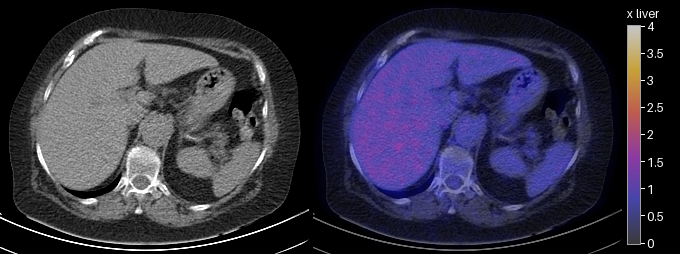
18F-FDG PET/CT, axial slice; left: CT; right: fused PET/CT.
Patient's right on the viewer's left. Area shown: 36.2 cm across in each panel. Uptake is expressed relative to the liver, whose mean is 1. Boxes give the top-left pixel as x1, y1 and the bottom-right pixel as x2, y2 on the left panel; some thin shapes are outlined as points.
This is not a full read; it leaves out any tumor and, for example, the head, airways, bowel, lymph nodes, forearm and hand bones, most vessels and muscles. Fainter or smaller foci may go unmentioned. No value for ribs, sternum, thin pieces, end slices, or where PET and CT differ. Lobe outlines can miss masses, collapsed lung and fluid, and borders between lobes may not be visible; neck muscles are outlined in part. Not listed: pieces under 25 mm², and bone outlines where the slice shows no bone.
Lower chest and upper abdomen.
Liver x1=40 y1=39 x2=218 y2=189: mean uptake on this slice 1.0 times the whole liver's mean. The right lower lobe is at outline 119,176 117,184 104,193 82,198 70,191 87,192 101,190 110,185. Spleen x1=177 y1=142 x2=259 y2=196: mean uptake 0.8 times the liver's. Stomach x1=179 y1=68 x2=233 y2=130: mean uptake 0.8 times the liver's. Aorta x1=142 y1=118 x2=169 y2=147: mean uptake 0.8 times the liver's. The inferior vena cava is at x1=125 y1=108 x2=146 y2=123. Portal and splenic vein: x1=124 y1=86 x2=137 y2=98. Left deep back muscles x1=145 y1=199 x2=189 y2=224: mean uptake 0.3 times the liver's. Right deep back muscles x1=86 y1=196 x2=133 y2=218: mean uptake 0.4 times the liver's. Vertebrae (parts of two levels), x1=122 y1=152 x2=160 y2=198 and x1=136 y1=208 x2=141 y2=213, mean uptake 0.8 times the liver's. Right ribs at x1=64 y1=52 x2=73 y2=66 and x1=44 y1=83 x2=51 y2=99 and x1=36 y1=144 x2=48 y2=173 and x1=114 y1=178 x2=124 y2=190 and x1=80 y1=199 x2=96 y2=203. Left ribs at x1=258 y1=68 x2=264 y2=81 and x1=263 y1=102 x2=266 y2=117 and x1=253 y1=149 x2=265 y2=169 and x1=158 y1=183 x2=173 y2=195 and x1=190 y1=205 x2=209 y2=210.